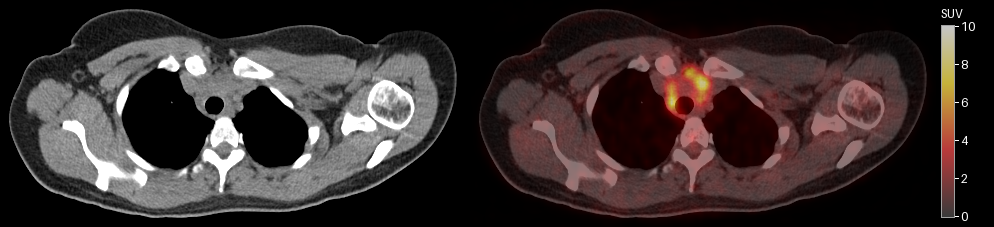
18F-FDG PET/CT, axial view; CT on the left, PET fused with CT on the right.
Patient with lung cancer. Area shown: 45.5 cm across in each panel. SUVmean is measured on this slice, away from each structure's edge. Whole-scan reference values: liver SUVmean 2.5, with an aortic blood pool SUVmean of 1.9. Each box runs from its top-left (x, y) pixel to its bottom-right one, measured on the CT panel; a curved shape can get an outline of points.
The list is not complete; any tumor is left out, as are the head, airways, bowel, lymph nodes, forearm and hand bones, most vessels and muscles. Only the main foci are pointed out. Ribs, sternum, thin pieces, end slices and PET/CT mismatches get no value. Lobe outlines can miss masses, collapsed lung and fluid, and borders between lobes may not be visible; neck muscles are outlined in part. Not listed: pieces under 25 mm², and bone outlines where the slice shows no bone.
The slice passes through the chest.
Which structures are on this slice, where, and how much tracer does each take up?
[{"structure": "left upper lobe", "location": "(233, 87) to (306, 166)", "uptake": "SUVmean 0.8, well below the liver"}, {"structure": "right upper lobe", "location": "(124, 70) to (212, 167)", "uptake": "SUVmean 0.7, well below the liver"}, {"structure": "left deep back muscles", "location": "(227, 164) to (257, 189)", "uptake": "SUVmean 0.9"}, {"structure": "right deep back muscles", "location": "(190, 165) to (217, 190)", "uptake": "SUVmean 0.9"}, {"structure": "left clavicle", "location": "(234, 58) to (275, 78)", "uptake": "SUVmean 1.5"}, {"structure": "right clavicle", "location": "(185, 54) to (205, 75)", "uptake": "SUVmean 1.9"}, {"structure": "left humerus", "location": "(368, 80) to (413, 129)", "uptake": "SUVmean 1.2"}, {"structure": "left scapula", "location": "(342, 110) to (376, 133) and (368, 140) to (394, 166)", "uptake": "SUVmean 1.2"}, {"structure": "right scapula", "location": "outline (71, 118) (82, 124) (86, 143) (97, 157) (119, 167) (140, 169) (145, 174) (145, 184) (111, 176) (107, 187) (100, 188) (96, 184) (96, 168) (78, 136) (63, 126) (64, 121)", "uptake": "SUVmean 0.9"}, {"structure": "vertebrae (parts of three levels)", "location": "(216, 119) to (231, 123) and (210, 122) to (237, 146) and outline (207, 151) (212, 151) (222, 160) (228, 159) (233, 151) (241, 153) (241, 158) (226, 171) (221, 190) (219, 190) (221, 174) (218, 167) (206, 158) and (193, 165) to (200, 170)", "uptake": "SUVmean 1.9"}, {"structure": "right ribs", "location": "(158, 57) to (178, 70) and (116, 88) to (128, 115) and (127, 151) to (154, 169)"}, {"structure": "left ribs", "location": "(270, 88) to (292, 107) and (309, 128) to (317, 143) and (293, 154) to (309, 167)"}]
There is a focus of increased uptake in the chest, right of the midline, next to the right upper lobe (peak SUV 8.8 in this picture), at (195, 79) to (211, 115). There is a focus of increased uptake in the chest, near the midline, next to the left clavicle (peak SUV 8.7 in this picture), at (212, 66) to (241, 105).